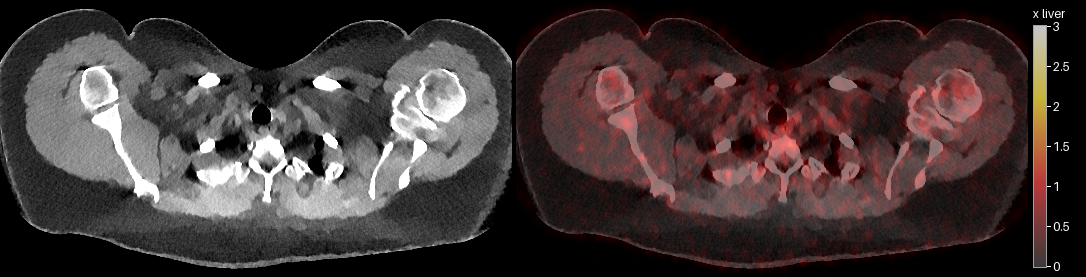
18F-FDG PET/CT, axial view; left: CT; right: fused PET/CT.
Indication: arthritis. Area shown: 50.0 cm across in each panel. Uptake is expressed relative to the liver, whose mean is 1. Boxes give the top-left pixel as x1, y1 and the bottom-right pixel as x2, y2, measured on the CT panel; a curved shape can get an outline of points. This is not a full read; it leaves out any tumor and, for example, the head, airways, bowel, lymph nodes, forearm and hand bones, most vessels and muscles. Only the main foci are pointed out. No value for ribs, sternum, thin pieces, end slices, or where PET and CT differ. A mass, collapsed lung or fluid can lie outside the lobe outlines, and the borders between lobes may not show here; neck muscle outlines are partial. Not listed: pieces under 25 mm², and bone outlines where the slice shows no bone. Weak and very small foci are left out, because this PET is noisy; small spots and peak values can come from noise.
Lower neck and top of the chest.
Structures:
- Left upper lobe: x1=307 y1=135 x2=329 y2=172
- Right upper lobe: x1=212 y1=128 x2=234 y2=174
- Left thyroid lobe: x1=275 y1=110 x2=283 y2=117
- Left deep back muscles: x1=274 y1=176 x2=302 y2=201; mean uptake 0.3 times the liver's
- Right deep back muscles: x1=234 y1=176 x2=263 y2=201; mean uptake 0.2 times the liver's
- Left clavicle: x1=310 y1=76 x2=337 y2=89
- Right clavicle: x1=201 y1=73 x2=223 y2=86
- Left humerus: x1=414 y1=69 x2=466 y2=121; mean uptake 0.6 times the liver's
- Right humerus: x1=80 y1=66 x2=114 y2=109; mean uptake 0.6 times the liver's
- Left scapula: outline 410,107 420,107 438,127 421,133 426,151 410,165 407,184 401,189 398,187 399,176 407,166 411,144 406,140 398,144 378,173 377,197 373,198 371,182 382,159 390,152 391,144 398,138 393,118 406,113 and x1=398 y1=85 x2=410 y2=101; mean uptake 0.5 times the liver's
- Right scapula: outline 112,102 120,119 123,152 139,177 154,185 157,201 136,194 135,182 123,159 116,154 109,133 92,121 96,110; mean uptake 0.6 times the liver's
- Vertebrae (parts of two levels): x1=252 y1=136 x2=284 y2=157 and x1=278 y1=158 x2=300 y2=178 and x1=250 y1=161 x2=258 y2=167 and x1=255 y1=167 x2=261 y2=174 and x1=236 y1=168 x2=251 y2=183 and x1=264 y1=178 x2=271 y2=203; mean uptake 0.8 times the liver's
- Right ribs: x1=200 y1=139 x2=213 y2=152 and x1=195 y1=162 x2=242 y2=186
- Left ribs: x1=323 y1=133 x2=337 y2=147 and x1=291 y1=158 x2=310 y2=173 and x1=326 y1=163 x2=344 y2=182